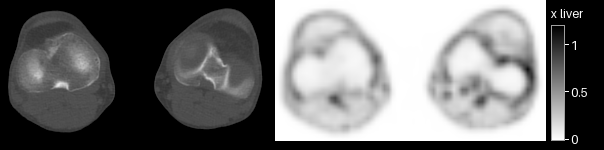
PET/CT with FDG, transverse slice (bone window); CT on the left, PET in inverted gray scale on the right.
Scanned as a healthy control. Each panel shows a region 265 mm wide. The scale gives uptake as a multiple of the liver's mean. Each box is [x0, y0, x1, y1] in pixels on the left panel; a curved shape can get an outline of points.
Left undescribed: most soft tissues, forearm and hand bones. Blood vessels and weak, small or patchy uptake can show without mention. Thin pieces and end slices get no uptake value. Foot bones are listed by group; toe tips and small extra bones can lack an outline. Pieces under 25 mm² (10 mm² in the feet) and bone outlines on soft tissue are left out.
Knee region.
Left femur at [184, 40, 198, 59]. The left tibia is at [173, 37, 253, 99], mean uptake 0.2 times the liver's. Right tibia [17, 33, 100, 92]: mean uptake 0.1 times the liver's.
A focus of increased uptake lies in the left knee region, next to the left tibia, at [247, 63, 257, 83]; peak uptake 1.1 times the liver's mean. Blood vessels and other physiologic uptake can look like this, as can disease.